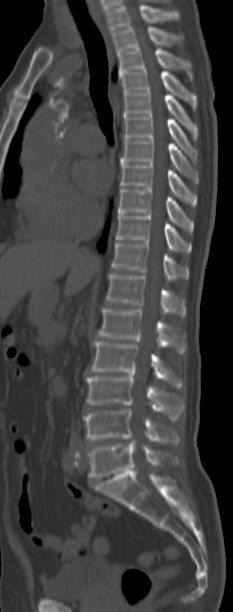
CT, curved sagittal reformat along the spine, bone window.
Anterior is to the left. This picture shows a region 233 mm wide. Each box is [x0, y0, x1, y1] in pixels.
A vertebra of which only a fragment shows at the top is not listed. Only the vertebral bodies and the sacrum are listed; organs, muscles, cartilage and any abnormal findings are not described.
T1: [106, 9, 130, 27]. T2 at [114, 30, 135, 50]. T3: [120, 51, 141, 70]. T4: [122, 72, 147, 89]. T5: [125, 93, 150, 113]. T6: [125, 117, 152, 137]. The T7 vertebra is at [125, 141, 153, 161]. The T8 vertebra is at [122, 165, 152, 185]. T9 at [120, 190, 150, 212]. The T10 vertebra is at [117, 216, 149, 239]. T11: [114, 245, 147, 269]. T12 at [108, 276, 144, 302]. L1 at [100, 309, 140, 338]. L2: [94, 342, 137, 371]. L3 at [88, 378, 131, 404]. The L4 vertebra is at [86, 409, 130, 437]. L5: [90, 444, 133, 476]. Sacrum and coccyx: [95, 468, 208, 602].